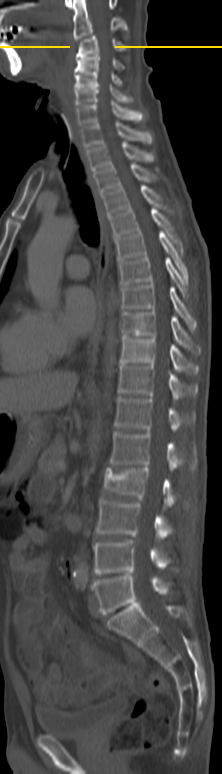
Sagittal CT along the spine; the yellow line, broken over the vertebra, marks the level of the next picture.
The slice is at C3.
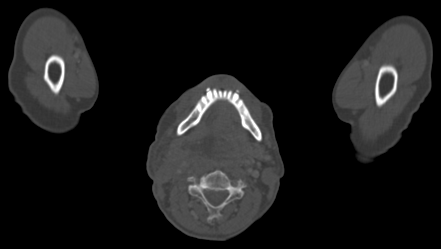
Axial CT, bone window.
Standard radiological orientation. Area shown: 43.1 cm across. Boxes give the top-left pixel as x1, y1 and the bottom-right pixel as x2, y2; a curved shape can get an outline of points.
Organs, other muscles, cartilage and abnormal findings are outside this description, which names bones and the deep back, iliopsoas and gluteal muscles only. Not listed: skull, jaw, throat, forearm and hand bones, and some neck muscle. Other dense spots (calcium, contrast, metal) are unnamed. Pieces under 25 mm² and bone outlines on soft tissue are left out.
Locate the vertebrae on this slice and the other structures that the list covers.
C3 vertebra at x1=188 y1=171 x2=246 y2=218 and x1=188 y1=176 x2=195 y2=181. Left humerus: x1=374 y1=62 x2=397 y2=107. The right humerus is at x1=44 y1=53 x2=64 y2=95.